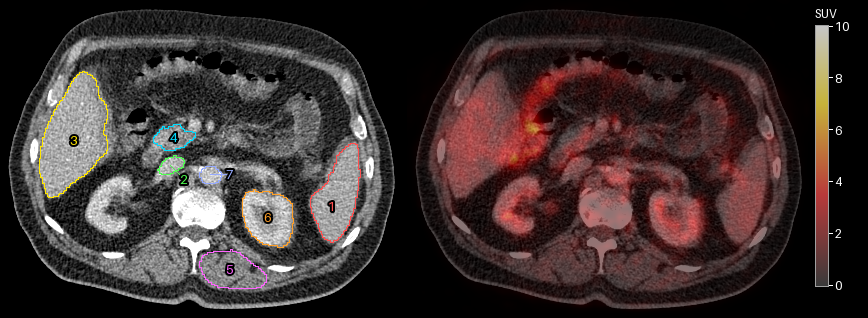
FDG PET/CT, axial view; left: CT; right: fused PET/CT.
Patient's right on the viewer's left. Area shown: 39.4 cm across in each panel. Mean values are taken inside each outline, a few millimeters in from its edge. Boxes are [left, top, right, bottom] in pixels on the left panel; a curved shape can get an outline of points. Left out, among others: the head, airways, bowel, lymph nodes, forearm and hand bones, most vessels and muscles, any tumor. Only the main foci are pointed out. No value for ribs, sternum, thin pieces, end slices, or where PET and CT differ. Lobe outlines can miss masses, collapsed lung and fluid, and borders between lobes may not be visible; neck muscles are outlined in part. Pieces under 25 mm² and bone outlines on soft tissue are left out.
Abdominal level.
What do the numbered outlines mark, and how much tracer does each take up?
1: spleen, mean SUV 1.6
2: IVC, mean SUV 1.4
3: liver, mean SUV 2.0
4: pancreas, mean SUV 1.5
5: left paraspinal muscles, mean SUV 0.8
6: left kidney, mean SUV 2.2
7: aorta, mean SUV 2.4
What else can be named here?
Right kidney: [85, 175, 130, 233]; mean SUV 2.3
Right paraspinal muscles: [113, 246, 187, 280]; mean SUV 0.8
Right psoas muscle: [167, 218, 170, 225]
Vertebra: [174, 195, 224, 228] and [181, 238, 209, 271]; mean SUV 1.9
Right ribs: [48, 91, 55, 103] and [31, 138, 36, 160] and [45, 215, 63, 233] and [102, 252, 123, 257]
Left ribs: [356, 121, 366, 137] and [367, 157, 372, 176] and [344, 226, 358, 245] and [270, 266, 293, 270]
On PET there is increased uptake at [98, 214, 104, 217], in or next to the right kidney (SUV up to 4.3 here).
There is also increased uptake at [118, 119, 133, 134], [102, 153, 111, 163] and [117, 149, 130, 154] (highest among them: SUV up to 6.1 here).